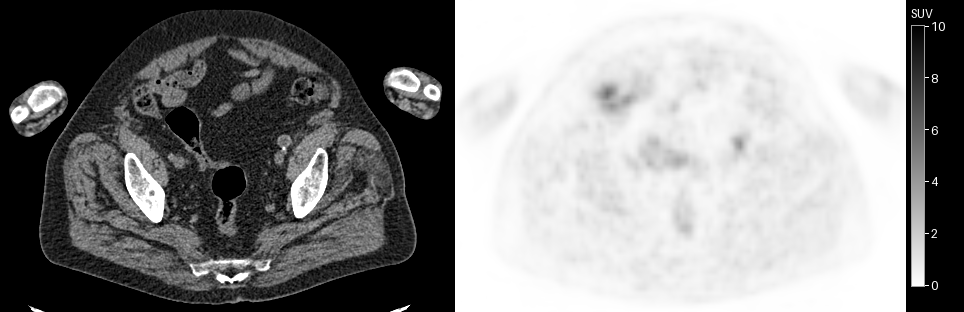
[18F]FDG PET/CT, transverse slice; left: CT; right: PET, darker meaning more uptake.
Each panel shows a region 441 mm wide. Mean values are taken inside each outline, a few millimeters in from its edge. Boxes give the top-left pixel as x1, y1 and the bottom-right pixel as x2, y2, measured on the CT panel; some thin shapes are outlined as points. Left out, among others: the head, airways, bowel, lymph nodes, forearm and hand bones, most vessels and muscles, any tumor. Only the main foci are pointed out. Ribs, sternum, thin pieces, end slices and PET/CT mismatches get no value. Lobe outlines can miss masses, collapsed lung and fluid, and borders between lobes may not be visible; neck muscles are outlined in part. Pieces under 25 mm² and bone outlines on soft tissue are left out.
Pelvic level.
Anatomy and uptake:
- Left iliac artery: x1=278 y1=134 x2=291 y2=150
- Right external iliac artery: x1=167 y1=154 x2=174 y2=160
- Left external iliac vein: x1=274 y1=151 x2=283 y2=165
- Right iliac vein: x1=172 y1=155 x2=183 y2=168
- Left gluteus maximus: x1=267 y1=209 x2=383 y2=282; mean SUV 0.8
- Right gluteus maximus: outline 74,217 120,237 133,238 171,252 190,271 191,284 180,287 154,274 78,247 69,233 70,221; mean SUV 0.6
- Left gluteus medius: outline 368,144 382,161 387,181 385,190 376,202 321,222 324,212 360,187 363,182 360,152; mean SUV 0.9
- Right gluteus medius: x1=64 y1=151 x2=109 y2=220; mean SUV 0.8
- Left gluteus minimus: x1=320 y1=146 x2=351 y2=208; mean SUV 0.9
- Right gluteus minimus: outline 101,148 109,149 113,154 117,180 136,204 139,216 123,210 103,187 97,167 97,152; mean SUV 0.7
- Left iliopsoas muscle: x1=287 y1=123 x2=333 y2=176; mean SUV 0.9
- Right iliopsoas muscle: x1=118 y1=131 x2=165 y2=182; mean SUV 0.8
- Left pelvic bone: x1=291 y1=149 x2=327 y2=217; mean SUV 0.9
- Right iliac bone: x1=124 y1=154 x2=163 y2=222; mean SUV 1.2
- Sacrum: x1=191 y1=260 x2=250 y2=282 and x1=254 y1=260 x2=270 y2=270; mean SUV 0.6
There is increased uptake outside the named organs at x1=147 y1=88 x2=158 y2=99 (SUV up to 5.6 here).